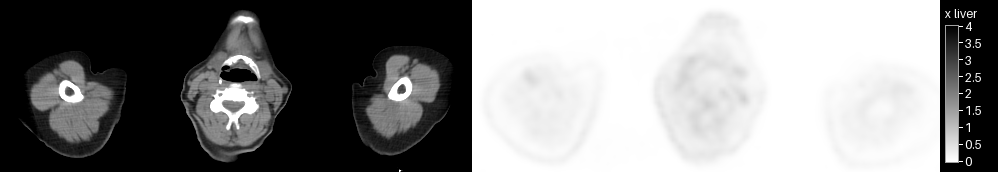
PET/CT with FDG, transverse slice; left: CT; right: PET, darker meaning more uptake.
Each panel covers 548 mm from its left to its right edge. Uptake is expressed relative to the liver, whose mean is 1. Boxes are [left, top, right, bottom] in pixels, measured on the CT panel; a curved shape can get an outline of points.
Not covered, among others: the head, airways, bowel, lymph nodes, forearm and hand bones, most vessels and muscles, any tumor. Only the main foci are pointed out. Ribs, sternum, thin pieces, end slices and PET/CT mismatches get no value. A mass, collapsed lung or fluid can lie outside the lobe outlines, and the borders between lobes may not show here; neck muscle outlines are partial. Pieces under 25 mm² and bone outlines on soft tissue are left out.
Level of the middle cervical spine.
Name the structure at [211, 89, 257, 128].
Cervical vertebra.
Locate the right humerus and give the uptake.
At [59, 81, 82, 102]; mean uptake 0.2 times the liver's.
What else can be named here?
Left humerus: [389, 78, 411, 100]; mean uptake 0.2 times the liver's